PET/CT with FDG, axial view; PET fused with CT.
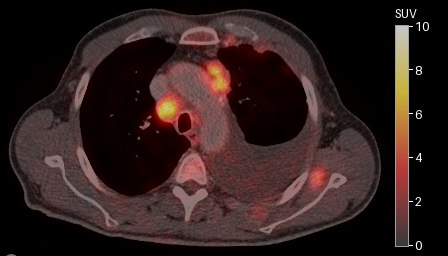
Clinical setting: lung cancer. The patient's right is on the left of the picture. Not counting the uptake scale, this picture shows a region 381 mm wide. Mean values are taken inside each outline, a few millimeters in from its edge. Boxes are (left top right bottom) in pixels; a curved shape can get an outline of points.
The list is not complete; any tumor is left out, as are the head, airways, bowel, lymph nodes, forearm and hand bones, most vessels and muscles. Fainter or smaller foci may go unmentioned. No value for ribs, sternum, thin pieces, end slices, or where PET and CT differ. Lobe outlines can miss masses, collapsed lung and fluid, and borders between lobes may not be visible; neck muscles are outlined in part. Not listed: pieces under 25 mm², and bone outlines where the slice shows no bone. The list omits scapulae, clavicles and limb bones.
Chest.
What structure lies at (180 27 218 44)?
Sternum.
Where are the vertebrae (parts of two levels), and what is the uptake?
At (176 154 206 184) and (175 187 182 192) and outline 173,190 179,191 186,196 195,196 203,193 206,195 192,205 186,219 186,208 180,197 173,193 and (196 190 205 193); mean SUV 2.0.
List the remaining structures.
Right ribs: (125 35 139 42) and (75 74 88 108) and (78 148 104 190)
Left ribs: (302 77 316 121) and (277 172 305 204)
Upper lobe of the right lung: (80 38 190 194); mean SUV 0.4
Aorta: (171 63 228 150); mean SUV 1.1
Right paraspinal muscles: (152 199 184 221); mean SUV 0.6
Upper lobe of the left lung: (218 45 305 145); mean SUV 0.5
Left paraspinal muscles: (194 202 222 224); mean SUV 0.8
There is a focus of increased uptake in the chest, right of the midline, next to the upper lobe of the right lung (SUV up to 8.1 here), at (153 93 182 125). A focus of increased uptake lies in the chest, left of the midline, next to the upper lobe of the left lung and the aorta, at (204 62 229 95); SUV up to 6.3 here. Focal uptake in the chest, left of the midline, at (311 168 324 185): SUV up to 4.6 here. Focal uptake in the chest, near the midline, next to the aorta, at (188 113 197 125): SUV up to 3.0 here.